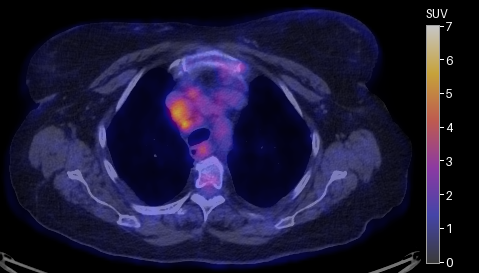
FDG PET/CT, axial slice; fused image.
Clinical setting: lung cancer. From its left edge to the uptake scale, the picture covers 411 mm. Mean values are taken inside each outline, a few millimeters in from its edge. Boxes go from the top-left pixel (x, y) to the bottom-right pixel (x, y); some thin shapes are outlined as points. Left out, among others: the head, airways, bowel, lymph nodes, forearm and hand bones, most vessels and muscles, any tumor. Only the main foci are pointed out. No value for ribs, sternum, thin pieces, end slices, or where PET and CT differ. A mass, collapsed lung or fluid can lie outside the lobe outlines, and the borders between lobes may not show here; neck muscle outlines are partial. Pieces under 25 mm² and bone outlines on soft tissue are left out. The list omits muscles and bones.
Thoracic level.
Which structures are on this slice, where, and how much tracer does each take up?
Outlined structures:
Left lower lobe: (264, 201) to (274, 205)
Left upper lobe: (229, 80) to (311, 205); SUVmean about 0.4
Right upper lobe: (107, 70) to (192, 203); SUVmean about 0.5
Aorta: (223, 137) to (229, 148)
Focal uptake in the chest, right of the midline, next to the right upper lobe, at (171, 102) to (189, 127): peak SUV 5.5 in this picture.